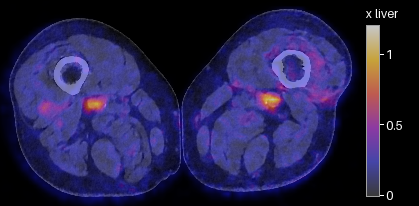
18F-FDG PET/CT, transverse slice; PET fused with CT.
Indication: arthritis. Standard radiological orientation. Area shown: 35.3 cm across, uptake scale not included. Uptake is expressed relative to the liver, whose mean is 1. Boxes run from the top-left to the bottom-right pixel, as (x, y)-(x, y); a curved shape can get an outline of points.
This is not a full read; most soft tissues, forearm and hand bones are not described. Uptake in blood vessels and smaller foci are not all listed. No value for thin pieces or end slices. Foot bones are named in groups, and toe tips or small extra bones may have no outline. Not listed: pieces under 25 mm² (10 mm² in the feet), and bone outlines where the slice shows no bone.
Thighs.
Left femur, (272, 48)-(311, 87), about 0.2 x liver. Right femur, (53, 54)-(89, 95), about 0.2 x liver.